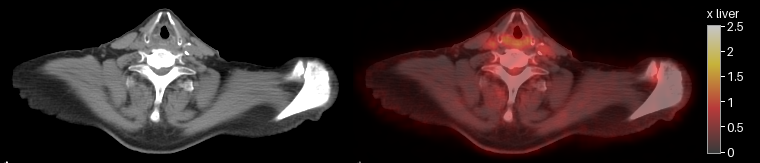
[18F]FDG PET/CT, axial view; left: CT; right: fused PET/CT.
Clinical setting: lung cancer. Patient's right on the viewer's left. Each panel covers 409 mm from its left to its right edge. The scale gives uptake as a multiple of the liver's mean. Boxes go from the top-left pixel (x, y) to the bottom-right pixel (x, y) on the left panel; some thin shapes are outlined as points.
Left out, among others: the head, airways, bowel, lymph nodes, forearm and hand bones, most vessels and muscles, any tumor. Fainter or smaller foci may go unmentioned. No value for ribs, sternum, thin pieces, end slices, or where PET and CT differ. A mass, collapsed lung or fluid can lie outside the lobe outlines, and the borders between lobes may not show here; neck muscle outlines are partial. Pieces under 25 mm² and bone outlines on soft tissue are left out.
Level of the lower cervical spine.
Anatomy and uptake:
- Left deep back muscles (part): (164, 87) to (187, 117); mean uptake 0.5 times the liver's
- Right deep back muscles (part): (130, 82) to (151, 111); mean uptake 0.6 times the liver's
- Left clavicle: (295, 64) to (303, 75)
- Left scapula: (278, 64) to (328, 118)
- Vertebrae (parts of three levels): (139, 50) to (185, 67) and outline (134, 65) (144, 65) (160, 77) (175, 67) (185, 67) (194, 73) (176, 76) (165, 86) (160, 101) (156, 102) (155, 85) (146, 75) (129, 68) and (184, 82) to (192, 90) and (151, 110) to (158, 121); mean uptake 0.6 times the liver's